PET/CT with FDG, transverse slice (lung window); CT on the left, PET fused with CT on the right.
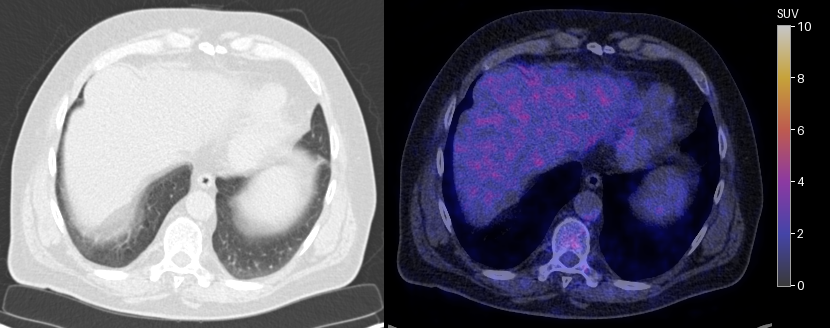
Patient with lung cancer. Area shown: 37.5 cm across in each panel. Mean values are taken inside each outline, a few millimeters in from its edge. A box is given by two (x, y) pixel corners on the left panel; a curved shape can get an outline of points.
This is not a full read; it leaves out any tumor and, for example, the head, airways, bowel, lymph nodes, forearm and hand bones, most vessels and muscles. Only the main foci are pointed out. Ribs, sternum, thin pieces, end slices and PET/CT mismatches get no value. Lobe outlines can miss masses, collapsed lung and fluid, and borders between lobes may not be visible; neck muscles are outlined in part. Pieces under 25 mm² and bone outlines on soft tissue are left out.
Level of the lung bases and upper abdomen.
Liver (66, 66)-(236, 218): mean SUV 2.3. The lower lobe of the left lung is at (212, 156)-(330, 279), mean SUV 0.5. Lower lobe of the right lung outline (81, 89) (84, 102) (68, 117) (62, 162) (68, 201) (77, 222) (84, 226) (83, 232) (93, 232) (97, 239) (116, 236) (128, 227) (140, 192) (151, 180) (175, 166) (191, 165) (187, 193) (171, 206) (150, 244) (122, 267) (97, 264) (81, 255) (58, 207) (55, 191) (58, 145) (66, 112): mean SUV 0.4. Upper lobe of the left lung (294, 105)-(330, 158): mean SUV 0.3. Spleen: (254, 176)-(294, 213). Heart muscle (228, 106)-(291, 170): mean SUV 1.5. Right ventricle (243, 86)-(284, 113): mean SUV 1.1. Aorta, (186, 191)-(214, 219), mean SUV 1.2. IVC (160, 148)-(193, 165): mean SUV 1.8. The left paraspinal muscles are at (182, 279)-(234, 301), mean SUV 1.2. The right paraspinal muscles are at (123, 276)-(171, 295), mean SUV 1.0. The sternum is at (201, 43)-(224, 53). Vertebrae (parts of two levels), (149, 219)-(210, 285) and (174, 276)-(182, 285), mean SUV 2.2. Right ribs at (57, 99)-(67, 128) and (49, 151)-(54, 176) and (51, 202)-(64, 233) and (97, 271)-(127, 278). The left ribs are at (308, 74)-(321, 95) and (331, 128)-(338, 158) and (326, 182)-(334, 204) and (300, 228)-(318, 255) and (226, 280)-(259, 288).